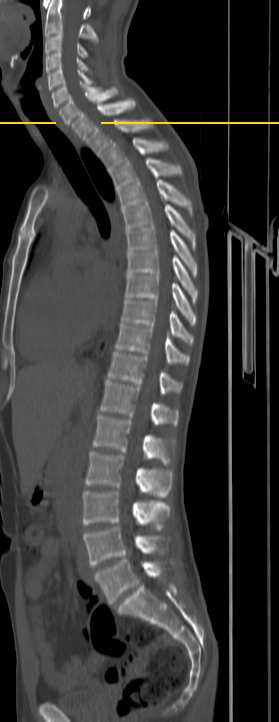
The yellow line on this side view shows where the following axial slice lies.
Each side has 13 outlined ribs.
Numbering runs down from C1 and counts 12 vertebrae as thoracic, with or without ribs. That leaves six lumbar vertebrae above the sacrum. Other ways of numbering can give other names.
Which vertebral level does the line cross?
Level: T1.
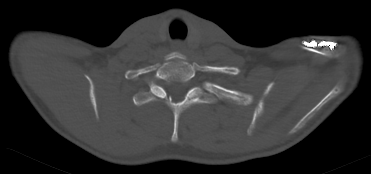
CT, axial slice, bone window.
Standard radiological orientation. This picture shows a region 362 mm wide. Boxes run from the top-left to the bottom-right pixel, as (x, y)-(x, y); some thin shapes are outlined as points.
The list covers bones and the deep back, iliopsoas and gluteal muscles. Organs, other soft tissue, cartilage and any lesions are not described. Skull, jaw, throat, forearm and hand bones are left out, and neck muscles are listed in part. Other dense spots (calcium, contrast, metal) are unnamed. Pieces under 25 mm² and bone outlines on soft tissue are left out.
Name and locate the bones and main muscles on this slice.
Part of C7 at (165, 52)-(183, 59). The T1 vertebra is at (155, 62)-(194, 81) and (148, 81)-(162, 97). Part of T2: outline (194, 87) (212, 95) (216, 101) (193, 102) (184, 108) (178, 115) (177, 139) (173, 141) (174, 113) (168, 99) (172, 103) (179, 103) and (133, 92)-(153, 105) and (155, 85)-(166, 97). The left 1st rib is at (197, 65)-(239, 74). Left 2nd rib at (201, 82)-(251, 104). Right 1st rib at (125, 66)-(154, 78). Left clavicle at (301, 40)-(338, 55). The left scapula is at (291, 86)-(340, 132) and (250, 98)-(263, 130). Right scapula at (88, 79)-(96, 111). Left deep back muscles: (182, 105)-(214, 139). The right deep back muscles are at (138, 102)-(170, 135).